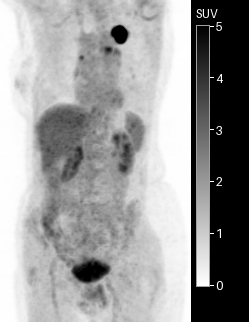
FDG PET maximum intensity projection (MIP), seen from 35° left of the front (left anterior oblique), shoulders to thighs, in inverted gray scale.
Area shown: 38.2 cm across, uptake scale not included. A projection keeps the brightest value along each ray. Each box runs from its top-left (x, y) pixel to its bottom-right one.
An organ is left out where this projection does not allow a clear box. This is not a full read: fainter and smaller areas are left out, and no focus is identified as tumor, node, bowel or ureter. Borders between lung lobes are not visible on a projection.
| Structure | Location | Uptake |
|---|---|---|
| heart | (70, 71) to (128, 112) | peak SUV 2.9 in this picture |
| liver | (34, 104) to (101, 175) | projected value about SUV 2.9 |
| spleen | (122, 113) to (146, 156) | projected value about SUV 2.3 |
| left kidney | (108, 131) to (136, 178) | peak SUV 4.4 in this picture |
| right kidney | (56, 148) to (86, 184) | peak SUV 4.3 in this picture |
| urinary bladder | (70, 258) to (111, 285) | peak above SUV 5, the top of the scale |
Focal uptake in the left lung field, in or next to the left upper lobe, at (110, 25) to (128, 43): peak above SUV 5, the top of the scale.